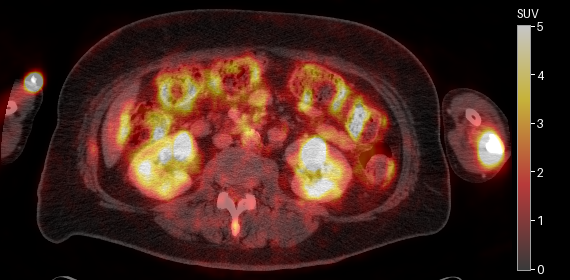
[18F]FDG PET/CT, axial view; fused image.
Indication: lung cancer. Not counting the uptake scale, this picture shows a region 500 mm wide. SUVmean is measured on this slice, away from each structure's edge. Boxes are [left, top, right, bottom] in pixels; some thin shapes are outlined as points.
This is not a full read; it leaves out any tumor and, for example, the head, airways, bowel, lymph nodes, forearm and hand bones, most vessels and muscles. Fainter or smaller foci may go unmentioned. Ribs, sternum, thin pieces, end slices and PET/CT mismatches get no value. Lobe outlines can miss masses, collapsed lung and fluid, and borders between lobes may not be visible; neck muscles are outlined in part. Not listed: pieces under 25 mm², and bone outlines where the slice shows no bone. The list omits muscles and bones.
Abdominal level.
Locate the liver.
At [101, 82, 139, 167].
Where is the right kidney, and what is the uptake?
At [127, 131, 197, 199]; SUVmean about 4.2.
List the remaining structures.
Aorta: [241, 129, 259, 147]; SUVmean about 2.4
Inferior vena cava: [212, 132, 231, 147]
Left kidney: [284, 139, 351, 202]; over SUV 5, where the scale ends
Pancreas: [211, 116, 219, 121]
On PET there is increased uptake at [297, 137, 338, 174] and [304, 176, 334, 196], in or next to the left kidney (brightest of these: peak over SUV 5, where the scale ends). On PET there is increased uptake at [138, 159, 152, 181], [152, 120, 168, 141] and [157, 132, 191, 164], in or next to the right kidney (brightest of these: peak over SUV 5, where the scale ends).
Focal uptake at the level of the abdomen, 20 cm right of the midline, at [25, 73, 42, 91]: peak over SUV 5, where the scale ends. Focal uptake at the level of the abdomen, 25 cm left of the midline, at [478, 131, 502, 164]: peak over SUV 5, where the scale ends. A focus of increased uptake lies over the liver, at [121, 127, 127, 138]; peak SUV 4.6 in this picture.
There is increased uptake outside the named organs at [348, 102, 366, 138], [179, 81, 196, 109], [160, 84, 168, 105], [333, 87, 346, 110] and [254, 69, 256, 78] (brightest of these: peak over SUV 5, where the scale ends).